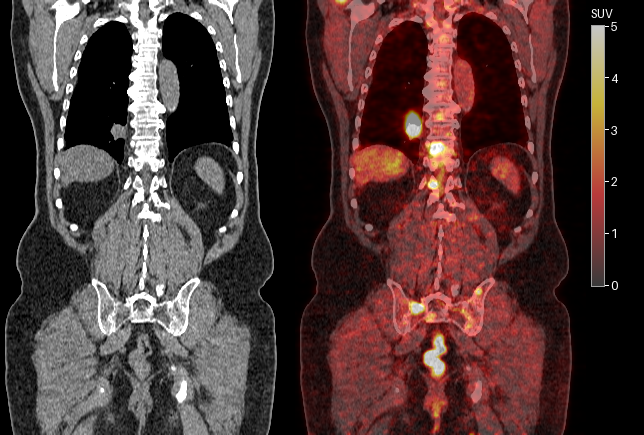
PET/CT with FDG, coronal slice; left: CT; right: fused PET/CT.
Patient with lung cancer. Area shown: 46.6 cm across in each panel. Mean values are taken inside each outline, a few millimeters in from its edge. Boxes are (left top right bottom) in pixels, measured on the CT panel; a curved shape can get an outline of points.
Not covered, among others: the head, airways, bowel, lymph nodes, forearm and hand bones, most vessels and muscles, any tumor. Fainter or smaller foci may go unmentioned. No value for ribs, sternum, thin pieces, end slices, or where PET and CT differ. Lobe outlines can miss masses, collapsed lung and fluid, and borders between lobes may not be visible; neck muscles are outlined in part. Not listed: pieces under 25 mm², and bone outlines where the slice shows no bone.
The plane lies in the back part of the trunk.
Liver, (60 144 113 185), SUVmean about 2.3. The left lower lobe is at (163 49 231 160), SUVmean about 0.5. Right lower lobe (64 64 130 162): SUVmean about 0.5. Left upper lobe, (162 13 214 51), SUVmean about 0.5. Right upper lobe (78 22 132 74): SUVmean about 0.6. The spleen is at (195 156 224 192), SUVmean about 1.8. Aorta (158 60 178 111): SUVmean about 1.5. Left deep back muscles (147 210 195 286): SUVmean about 1.1. Right deep back muscles, (96 208 141 297) and (123 0 128 1), SUVmean about 1.0. Left gluteus maximus (196 317 247 434): SUVmean about 0.9. Right gluteus maximus (35 307 99 434): SUVmean about 0.9. Left gluteus medius, (189 281 219 336), SUVmean about 1.1. Right gluteus medius, (74 283 96 321), SUVmean about 1.2. Left ilium, (170 277 198 335), SUVmean about 1.6. The left ischium is at (176 379 185 402). Left hip bone at (171 366 175 370). The right ilium is at (92 277 114 335), SUVmean about 1.5. Right ischium: (100 388 103 391). Sacrum, (112 292 170 331), SUVmean about 1.6 outside the focus. The right clavicle is at (81 0 88 3). The left scapula is at outline 208,0 236,0 231,9 231,20 235,30 239,81 236,78 235,45 231,22 223,8 209,3, SUVmean about 0.9. Right scapula, outline 56,0 65,0 69,6 78,0 78,10 72,18 62,21 56,32 55,89 52,73 54,68 53,54 56,19 55,9 52,6, SUVmean about 1.0. Vertebrae (parts of 18 levels), (133 0 138 5) and (149 0 156 3) and (149 0 166 12) and (120 2 137 14) and (130 13 156 33) and (137 34 158 48) and (135 49 156 61) and (131 62 155 76) and (129 77 156 91) and (127 88 162 108) and (129 109 162 123) and (133 124 162 138) and (135 141 158 155) and (135 157 158 170) and (133 176 142 201) and (149 176 158 200) and (132 193 136 205) and (154 193 169 207) and (139 202 154 220) and (155 214 160 220) and (143 225 147 239) and (143 244 146 258) and (142 262 145 276) and (139 277 143 290) and (156 287 160 295), SUVmean about 1.8 outside the foci. The right ribs are at (115 17 127 21) and (94 19 106 27) and (132 32 136 38) and (80 36 86 44) and (134 45 135 50) and (74 51 80 59) and (70 67 75 78) and (66 84 72 93) and (63 99 68 110) and (60 116 64 128) and (57 139 62 147) and (131 142 133 145) and (128 157 133 166) and (54 169 58 177) and (124 178 130 188) and (56 199 61 207) and (71 223 76 230). The left ribs are at (159 13 166 20) and (191 13 200 18) and (208 26 214 33) and (157 30 161 36) and (217 43 221 51) and (220 60 225 70) and (223 79 228 87) and (226 96 231 106) and (229 116 234 128) and (233 142 237 153) and (159 159 163 166) and (237 172 242 183) and (159 178 165 186) and (231 210 236 216) and (219 227 225 231).
A focus of increased uptake lies in the right lung field, in or next to the right lower lobe, at (109 111 125 138); peak over SUV 5, where the scale ends. A focus of increased uptake lies in the spine, at (134 142 148 155); peak over SUV 5, where the scale ends. Focal uptake in the sacrum, at (117 304 128 312): peak over SUV 5, where the scale ends. A focus of increased uptake lies in the spine, at (134 182 142 186); peak over SUV 5, where the scale ends. A focus of increased uptake lies at the level of the lower neck, 15 cm right of the midline, at (41 0 50 3); peak SUV 4.3 in this picture.
There is increased uptake outside the named organs at (129 336 150 374) (peak over SUV 5, where the scale ends).